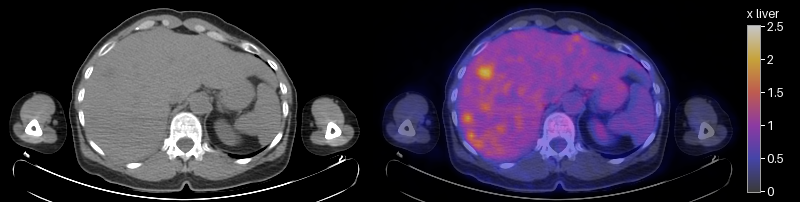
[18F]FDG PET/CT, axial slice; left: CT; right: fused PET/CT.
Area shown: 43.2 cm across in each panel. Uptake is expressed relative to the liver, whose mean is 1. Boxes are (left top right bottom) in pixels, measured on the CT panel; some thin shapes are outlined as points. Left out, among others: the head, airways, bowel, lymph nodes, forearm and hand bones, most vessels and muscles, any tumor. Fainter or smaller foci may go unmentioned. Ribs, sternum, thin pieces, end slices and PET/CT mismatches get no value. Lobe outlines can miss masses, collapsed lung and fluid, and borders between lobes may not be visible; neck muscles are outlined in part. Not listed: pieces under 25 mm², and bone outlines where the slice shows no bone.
Abdomen.
Left adrenal: (218 105 221 111). The left kidney is at (215 119 239 145). Liver, (85 28 260 161), mean uptake on this slice 1.0 times the whole liver's mean away from the focus. The spleen is at (235 83 280 143), about 0.7 x liver. The stomach with its contents is at (218 80 253 109), about 0.9 x liver. Aorta (189 95 210 113): about 0.7 x liver. IVC at (169 92 183 103). Left paraspinal muscles, (190 155 236 178), about 0.3 x liver. Right paraspinal muscles, (137 156 180 178), about 0.3 x liver. Left humerus: (326 122 340 139). The right humerus is at (25 119 41 136). The vertebra is at (167 113 203 160), about 0.8 x liver. Right ribs: (99 43 112 55) and (85 68 92 78) and (79 90 83 101) and (79 111 83 125) and (91 142 103 154) and (162 142 168 150) and (128 164 140 167). Left ribs at (245 44 258 54) and (268 61 276 69) and (280 84 286 93) and (283 103 287 116) and (271 134 281 146) and (202 143 220 153) and (236 159 249 163).
There is a focus of increased uptake in the liver (up to 2.1 x liver), at (108 70 115 74).